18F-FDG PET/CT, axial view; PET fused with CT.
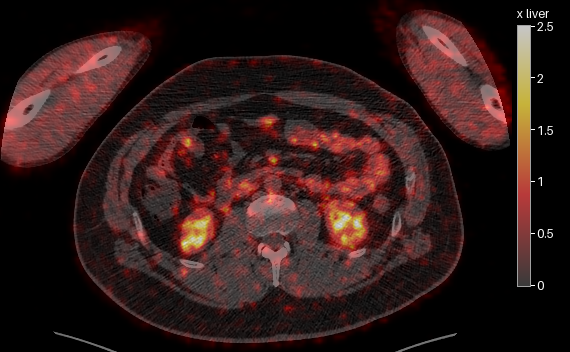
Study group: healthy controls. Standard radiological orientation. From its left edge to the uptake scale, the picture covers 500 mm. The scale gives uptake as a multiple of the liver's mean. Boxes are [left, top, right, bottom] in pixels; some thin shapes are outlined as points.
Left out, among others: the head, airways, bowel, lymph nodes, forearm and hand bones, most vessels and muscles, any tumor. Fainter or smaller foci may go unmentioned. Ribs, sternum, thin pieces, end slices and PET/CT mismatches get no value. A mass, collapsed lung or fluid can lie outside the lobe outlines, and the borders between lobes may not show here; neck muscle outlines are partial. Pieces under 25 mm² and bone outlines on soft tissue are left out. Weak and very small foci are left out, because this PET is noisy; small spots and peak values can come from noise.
Abdomen.
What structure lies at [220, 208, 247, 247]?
Right psoas, mean uptake 0.2 times the liver's.
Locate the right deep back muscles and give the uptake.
At [186, 257, 270, 304]; mean uptake 0.1 times the liver's.
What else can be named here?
Right ribs: [134, 213, 145, 244] and [181, 260, 203, 267]
Inferior vena cava: [236, 184, 252, 197]
Left ribs: [406, 174, 414, 190] and [392, 213, 400, 235] and [349, 250, 364, 256]
Left psoas: [298, 200, 317, 241]; mean uptake 0.2 times the liver's
Right kidney: [179, 209, 214, 254]; mean uptake 1.5 times the liver's
Vertebrae (parts of two levels): [248, 194, 293, 212] and outline 263,248 268,248 275,253 281,248 285,248 287,251 279,260 276,286 271,259 263,255
Aorta: [264, 175, 281, 192]; mean uptake 0.4 times the liver's
Left kidney: [324, 201, 369, 244]; mean uptake 1.3 times the liver's
Left deep back muscles: [283, 254, 359, 295]; mean uptake 0.1 times the liver's
On PET there is increased uptake at [334, 214, 349, 228] and [354, 219, 360, 227], in or next to the left kidney (highest among them: peak over 2.5 x liver, where the scale ends). Increased uptake in or close to the right kidney lies at [183, 236, 202, 246] and [196, 221, 205, 226]; brightest of these: peak over 2.5 x liver, where the scale ends.